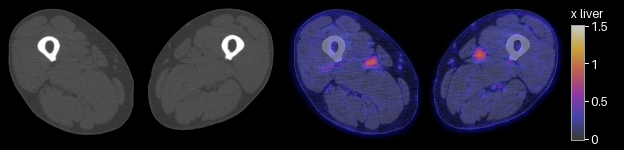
[18F]FDG PET/CT, axial view (bone window); left: CT; right: fused PET/CT.
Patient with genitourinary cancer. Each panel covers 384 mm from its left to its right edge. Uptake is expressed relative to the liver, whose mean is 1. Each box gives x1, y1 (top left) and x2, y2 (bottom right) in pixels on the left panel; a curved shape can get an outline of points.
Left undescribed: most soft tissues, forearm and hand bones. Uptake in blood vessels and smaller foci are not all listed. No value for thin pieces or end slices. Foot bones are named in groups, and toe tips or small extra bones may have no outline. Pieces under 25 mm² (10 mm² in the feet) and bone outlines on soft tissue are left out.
Thighs.
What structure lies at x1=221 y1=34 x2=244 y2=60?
Left femur, mean uptake 0.2 times the liver's.
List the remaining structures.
Right femur: x1=37 y1=35 x2=60 y2=61; mean uptake 0.2 times the liver's